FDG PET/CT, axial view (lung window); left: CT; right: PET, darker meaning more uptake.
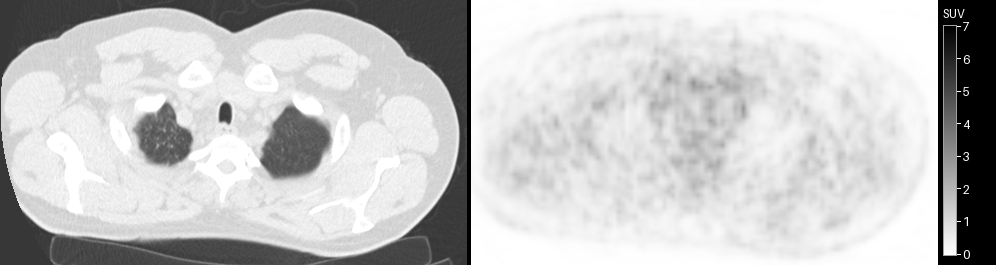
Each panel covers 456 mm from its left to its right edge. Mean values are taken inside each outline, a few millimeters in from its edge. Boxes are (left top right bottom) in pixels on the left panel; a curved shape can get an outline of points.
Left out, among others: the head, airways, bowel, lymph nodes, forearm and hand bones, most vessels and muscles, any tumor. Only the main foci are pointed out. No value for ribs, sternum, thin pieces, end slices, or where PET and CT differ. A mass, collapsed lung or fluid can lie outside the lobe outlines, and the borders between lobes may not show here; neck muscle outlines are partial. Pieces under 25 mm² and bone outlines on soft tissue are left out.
Level of the thoracic inlet.
| Structure | Location | Uptake |
|---|---|---|
| left upper lobe | (260 105 330 178) | SUVmean 0.5 |
| right upper lobe | (134 102 191 165) | SUVmean 0.7 |
| left thyroid lobe | (229 92 253 107) | - |
| right thyroid lobe | (220 92 228 99) and (211 91 217 97) | - |
| left deep back muscles | (229 181 263 209) | SUVmean 0.9 |
| right deep back muscles | (181 174 219 204) | SUVmean 1.0 |
| left clavicle | (246 65 278 90) | SUVmean 1.9 |
| right clavicle | (176 61 211 86) | SUVmean 1.7 |
| left scapula | outline 394,156 398,158 398,164 381,172 365,204 363,214 372,225 369,228 353,230 356,214 352,207 347,212 342,211 340,205 314,211 341,197 353,201 371,185 378,161 | SUVmean 1.1 |
| right scapula | outline 58,132 72,139 83,155 86,170 101,179 84,179 79,183 80,212 67,207 66,163 47,145 48,138 | SUVmean 1.1 |
| vertebrae (parts of two levels) | (212 134 245 149) and outline 214,150 240,151 243,164 253,173 240,176 229,184 222,198 220,185 210,173 194,172 197,164 205,164 | SUVmean 1.6 |
| right ribs | (135 97 163 112) and (111 117 130 152) | - |
| left ribs | (294 97 322 113) and (332 116 348 161) and (246 149 259 165) | - |